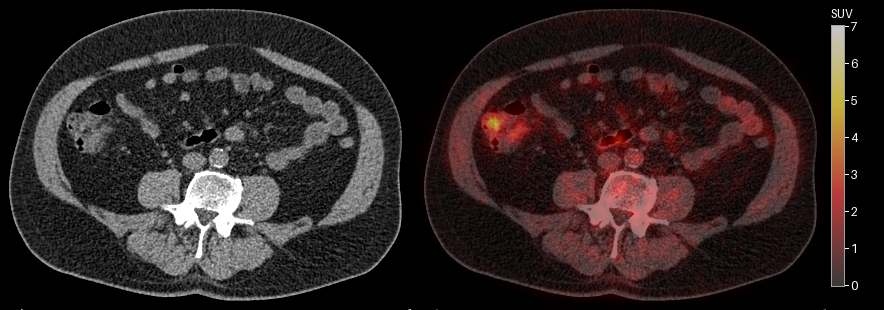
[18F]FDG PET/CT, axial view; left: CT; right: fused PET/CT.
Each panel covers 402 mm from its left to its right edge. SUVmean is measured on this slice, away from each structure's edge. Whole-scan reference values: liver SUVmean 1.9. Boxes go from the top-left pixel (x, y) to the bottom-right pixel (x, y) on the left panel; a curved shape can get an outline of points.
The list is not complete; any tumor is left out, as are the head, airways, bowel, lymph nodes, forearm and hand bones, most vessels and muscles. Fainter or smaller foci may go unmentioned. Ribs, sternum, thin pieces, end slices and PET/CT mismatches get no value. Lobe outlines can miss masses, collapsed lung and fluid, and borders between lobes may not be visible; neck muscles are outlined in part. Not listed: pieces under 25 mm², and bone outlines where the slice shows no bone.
The slice passes through the abdomen.
Aorta, (210, 148) to (229, 167), mean SUV 1.8, similar to the liver. The IVC is at (183, 152) to (205, 168), mean SUV 1.2, below the liver. The left paraspinal muscles are at (206, 229) to (270, 276), mean SUV 0.8. The right paraspinal muscles are at (129, 222) to (195, 271), mean SUV 0.8. The left psoas muscle is at (242, 175) to (276, 218), mean SUV 1.2. Right psoas muscle, (140, 169) to (181, 205), mean SUV 1.1. Vertebrae (parts of two levels) outline (206, 171) (208, 172) (218, 172) (219, 174) (227, 175) (231, 179) (235, 179) (236, 180) (238, 179) (239, 180) (239, 185) (241, 186) (241, 188) (239, 189) (239, 199) (238, 202) (236, 203) (236, 207) (232, 211) (232, 214) (236, 219) (250, 220) (252, 222) (252, 224) (245, 224) (244, 222) (242, 224) (240, 224) (239, 222) (237, 222) (236, 224) (234, 224) (230, 228) (229, 235) (225, 236) (225, 229) (223, 228) (223, 226) (218, 221) (216, 222) (214, 221) (214, 219) (219, 214) (218, 211) (211, 210) (210, 208) (194, 207) (192, 210) (195, 212) (196, 219) (198, 220) (199, 224) (202, 226) (209, 225) (202, 232) (201, 255) (196, 256) (197, 249) (199, 248) (199, 240) (200, 239) (200, 228) (197, 225) (199, 223) (192, 216) (190, 216) (187, 219) (185, 219) (182, 222) (176, 222) (176, 217) (174, 216) (173, 212) (168, 210) (167, 208) (165, 208) (166, 206) (179, 205) (180, 203) (182, 203) (183, 200) (185, 199) (186, 191) (188, 190) (188, 186) (190, 185) (191, 180) (194, 178) (194, 175) (198, 174) (199, 172) (205, 172) and (217, 223) to (224, 237): mean SUV 1.5.
There is increased uptake outside the named organs at (75, 119) to (82, 127) (SUV up to 5.0 here).